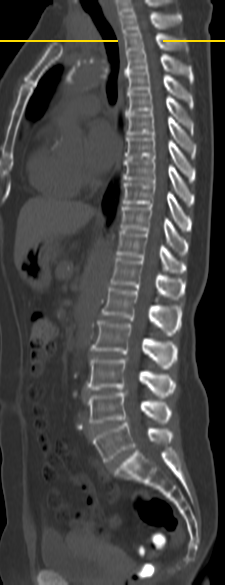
The yellow line on this side view shows where the following axial slice lies.
The slice is at T2.
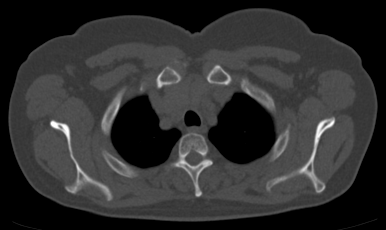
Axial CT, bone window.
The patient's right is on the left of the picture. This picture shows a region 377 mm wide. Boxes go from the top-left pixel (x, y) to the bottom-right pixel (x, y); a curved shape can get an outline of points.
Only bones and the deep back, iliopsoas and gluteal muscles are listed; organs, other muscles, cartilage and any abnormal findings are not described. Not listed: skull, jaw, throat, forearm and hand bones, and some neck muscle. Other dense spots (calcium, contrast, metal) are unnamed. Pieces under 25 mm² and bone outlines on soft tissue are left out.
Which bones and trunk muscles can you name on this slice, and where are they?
The T2 vertebra is at outline (186, 134) (202, 135) (207, 153) (202, 156) (192, 149) (185, 155) (185, 162) (196, 166) (203, 160) (211, 161) (197, 175) (199, 196) (195, 196) (194, 181) (182, 166) (166, 169) (178, 159) (178, 144). Left clavicle at (206, 65) to (232, 84). Right clavicle: (154, 65) to (181, 87). The left scapula is at outline (326, 117) (333, 117) (334, 123) (321, 135) (314, 159) (315, 173) (324, 183) (324, 188) (317, 191) (304, 174) (294, 174) (271, 184) (275, 178) (296, 169) (307, 159) (316, 125). Right scapula at outline (52, 120) (68, 125) (74, 156) (89, 175) (109, 188) (110, 198) (90, 183) (75, 192) (66, 190) (65, 187) (75, 179) (75, 164) (65, 135) (51, 126). Left paraspinal muscles: (202, 167) to (231, 191). Right paraspinal muscles at (158, 170) to (191, 193). The right ribs are at (132, 66) to (155, 95) and (101, 92) to (121, 134) and (103, 152) to (136, 177). Left ribs: outline (243, 80) (267, 94) (273, 101) (274, 109) (269, 109) (246, 93) (242, 88) and (271, 130) to (288, 160).